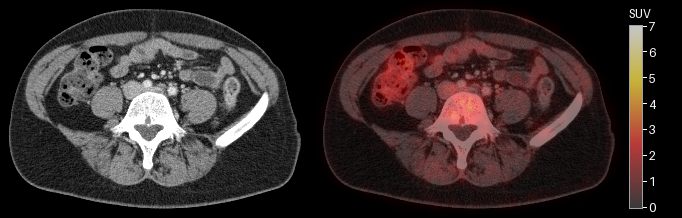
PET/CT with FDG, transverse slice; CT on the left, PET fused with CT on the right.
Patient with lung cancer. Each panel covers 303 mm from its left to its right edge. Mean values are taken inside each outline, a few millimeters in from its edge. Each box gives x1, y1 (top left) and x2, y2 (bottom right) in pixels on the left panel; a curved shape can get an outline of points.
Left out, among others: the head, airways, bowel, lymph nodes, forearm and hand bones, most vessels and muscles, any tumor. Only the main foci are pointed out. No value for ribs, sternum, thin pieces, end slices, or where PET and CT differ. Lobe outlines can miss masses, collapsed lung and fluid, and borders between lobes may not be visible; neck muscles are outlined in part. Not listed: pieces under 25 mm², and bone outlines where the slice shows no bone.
Lower abdomen, at the iliac crests.
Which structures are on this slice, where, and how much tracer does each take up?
The left common iliac artery is at x1=168 y1=86 x2=177 y2=96. Right common iliac artery at x1=142 y1=80 x2=151 y2=88. Left common iliac vein at x1=148 y1=86 x2=166 y2=94. Right common iliac vein at x1=124 y1=83 x2=138 y2=99. The left deep back muscles are at x1=156 y1=143 x2=214 y2=183, SUVmean 0.6. The right deep back muscles are at x1=84 y1=138 x2=141 y2=182, SUVmean 0.7. The left psoas is at x1=181 y1=89 x2=214 y2=122, SUVmean 0.7. The right psoas is at x1=92 y1=86 x2=123 y2=117, SUVmean 0.6. Left ilium outline 264,92 268,92 268,105 263,114 232,142 216,146 215,141 246,117: SUVmean 0.9. Vertebra, outline 147,92 166,98 175,122 183,131 180,137 170,131 166,139 158,143 149,168 142,165 144,154 141,146 130,139 128,131 115,133 112,130 124,119 132,101, SUVmean 2.4.